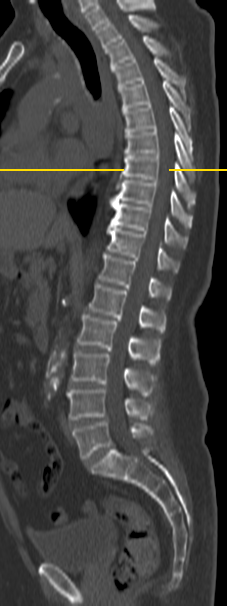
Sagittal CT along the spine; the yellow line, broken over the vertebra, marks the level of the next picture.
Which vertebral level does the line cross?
Level: T8.
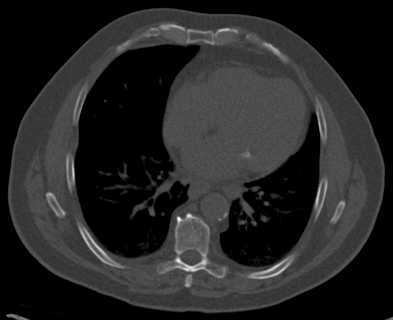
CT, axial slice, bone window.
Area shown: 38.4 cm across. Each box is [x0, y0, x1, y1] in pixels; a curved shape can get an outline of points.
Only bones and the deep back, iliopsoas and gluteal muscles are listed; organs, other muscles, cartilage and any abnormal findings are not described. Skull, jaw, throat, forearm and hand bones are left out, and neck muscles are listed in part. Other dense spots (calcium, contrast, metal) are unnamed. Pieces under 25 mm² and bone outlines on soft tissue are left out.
[{"structure": "part of T7", "location": "[185, 275, 192, 286]"}, {"structure": "T8", "location": "[156, 217, 224, 277]"}, {"structure": "left rib 6", "location": "[316, 102, 326, 143]"}, {"structure": "left rib 7", "location": "[314, 178, 326, 221]"}, {"structure": "left rib 8", "location": "outline 291,255 293,255 292,260 278,274 264,278 248,278 241,275 263,272"}, {"structure": "right rib 6", "location": "[73, 85, 86, 124]"}, {"structure": "right rib 7", "location": "[67, 155, 73, 192]"}, {"structure": "right rib 8", "location": "outline 79,224 89,233 100,249 113,261 126,268 117,268 100,260 80,234"}, {"structure": "sternum", "location": "[185, 29, 215, 43]"}, {"structure": "left scapula", "location": "[332, 202, 344, 221]"}, {"structure": "right scapula", "location": "[47, 193, 64, 216]"}, {"structure": "left paraspinal muscles", "location": "[194, 273, 240, 291]"}, {"structure": "right paraspinal muscles", "location": "[137, 272, 183, 289]"}]